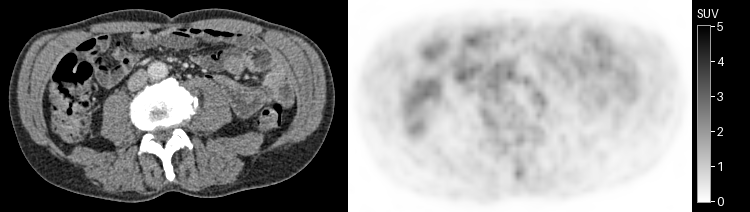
PET/CT with FDG, axial view; left: CT; right: PET, darker meaning more uptake.
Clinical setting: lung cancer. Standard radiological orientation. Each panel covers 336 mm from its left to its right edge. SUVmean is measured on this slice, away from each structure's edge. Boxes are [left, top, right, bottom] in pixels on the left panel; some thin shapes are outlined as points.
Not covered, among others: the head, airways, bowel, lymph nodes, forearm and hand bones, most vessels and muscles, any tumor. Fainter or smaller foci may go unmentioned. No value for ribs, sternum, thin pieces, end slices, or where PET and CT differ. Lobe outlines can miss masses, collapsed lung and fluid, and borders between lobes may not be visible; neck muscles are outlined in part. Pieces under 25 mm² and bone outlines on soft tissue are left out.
Abdominal level.
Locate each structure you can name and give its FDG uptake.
The aorta is at [148, 61, 168, 78], mean SUV 2.0. The IVC is at [128, 70, 147, 89], mean SUV 1.7. Left paraspinal muscles [177, 143, 239, 188]: mean SUV 0.6. Right paraspinal muscles, [91, 153, 161, 191], mean SUV 0.6. Left psoas muscle, [194, 79, 228, 128], mean SUV 0.7. Right psoas muscle [102, 93, 130, 142]: mean SUV 0.6. Vertebrae (parts of two levels): [132, 83, 186, 129] and [174, 129, 191, 148] and [138, 133, 153, 154] and outline 174,135 181,139 182,146 170,155 174,175 173,179 168,179 162,158 149,152 148,144 153,141 164,150.